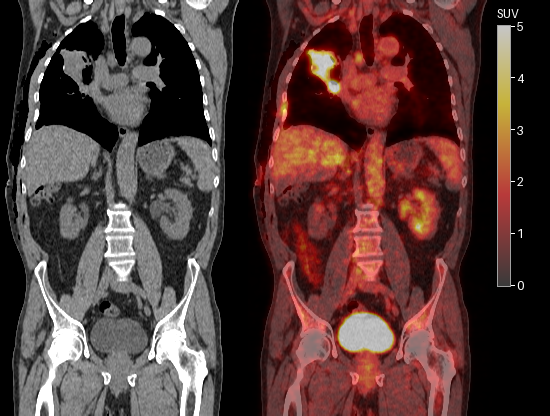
PET/CT with FDG, coronal view; left: CT; right: fused PET/CT.
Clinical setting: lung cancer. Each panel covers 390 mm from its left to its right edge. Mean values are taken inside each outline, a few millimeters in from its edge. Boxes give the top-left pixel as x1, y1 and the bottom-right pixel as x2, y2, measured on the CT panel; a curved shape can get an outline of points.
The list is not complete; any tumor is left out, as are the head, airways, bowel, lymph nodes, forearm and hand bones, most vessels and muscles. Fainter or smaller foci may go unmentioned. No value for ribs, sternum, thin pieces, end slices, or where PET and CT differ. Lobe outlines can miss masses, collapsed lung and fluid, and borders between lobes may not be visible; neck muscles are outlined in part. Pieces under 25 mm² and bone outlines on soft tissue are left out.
The plane lies in the middle of the trunk.
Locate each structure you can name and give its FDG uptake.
On this slice:
- Left adrenal gland: x1=146 y1=174 x2=150 y2=179
- Right adrenal gland: x1=91 y1=169 x2=101 y2=181
- Urinary bladder: x1=91 y1=320 x2=146 y2=353; peak over SUV 5, where the scale ends
- Left kidney: x1=160 y1=189 x2=192 y2=239; SUVmean about 2.4
- Right kidney: x1=60 y1=204 x2=82 y2=239
- Liver: x1=26 y1=126 x2=98 y2=194; SUVmean about 2.1
- Left lower lobe: x1=139 y1=88 x2=210 y2=143; SUVmean about 0.5
- Right lower lobe: x1=43 y1=107 x2=117 y2=149; SUVmean about 0.3
- Right middle lobe: x1=35 y1=81 x2=93 y2=128; SUVmean about 0.5
- Left upper lobe: x1=132 y1=13 x2=200 y2=98; SUVmean about 0.5
- Right upper lobe: x1=58 y1=22 x2=102 y2=59 and x1=41 y1=52 x2=71 y2=83 and x1=86 y1=67 x2=90 y2=78; SUVmean about 0.5
- Pancreas: x1=180 y1=176 x2=192 y2=185
- Spleen: outline 179,137 199,139 208,146 209,155 213,163 213,177 209,190 198,188 198,172 193,161 179,145 179,142 176,140 162,141 163,139 178,139; SUVmean about 1.9
- Stomach: x1=138 y1=141 x2=173 y2=173; SUVmean about 1.2
- Right thyroid lobe: x1=109 y1=2 x2=113 y2=18
- Left atrium: x1=105 y1=88 x2=141 y2=123; SUVmean about 1.8
- Aorta: x1=116 y1=133 x2=137 y2=200 and x1=130 y1=37 x2=150 y2=55; SUVmean about 2.1
- Left iliac artery: x1=128 y1=281 x2=145 y2=299
- Left common iliac vein: x1=111 y1=281 x2=129 y2=291
- Left iliac vein: x1=144 y1=305 x2=150 y2=316
- Right iliac vein: x1=92 y1=274 x2=110 y2=304; SUVmean about 1.6
- Inferior vena cava: x1=91 y1=154 x2=96 y2=166 and x1=105 y1=266 x2=110 y2=273
- Portal and splenic vein: x1=182 y1=165 x2=190 y2=173
- Pulmonary artery: x1=133 y1=66 x2=164 y2=87 and x1=103 y1=73 x2=126 y2=89; SUVmean about 1.9
- Left gluteus medius: x1=195 y1=275 x2=212 y2=344; SUVmean about 0.8
- Right gluteus medius: x1=21 y1=279 x2=38 y2=346; SUVmean about 0.7
- Left gluteus minimus: x1=185 y1=298 x2=198 y2=346; SUVmean about 0.9
- Right gluteus minimus: x1=37 y1=294 x2=49 y2=344; SUVmean about 0.7
- Left iliopsoas: x1=134 y1=217 x2=178 y2=318; SUVmean about 0.8
- Left iliacus: x1=181 y1=274 x2=190 y2=297
- Right iliopsoas: outline 97,229 101,234 102,244 96,284 82,316 74,319 55,303 48,291 48,287 57,298 70,296 73,293 81,257 93,232 and x1=54 y1=371 x2=59 y2=378; SUVmean about 0.8
- Left ilium and acetabulum: outline 188,259 195,260 198,271 182,322 185,336 183,338 168,336 157,345 157,359 155,357 148,359 154,330 158,322 164,319 183,299 189,289 191,270; SUVmean about 1.5
- Left inferior pubic (ischiopubic) ramus: x1=127 y1=373 x2=135 y2=385
- Right ilium and acetabulum: outline 41,260 45,260 44,274 42,275 45,289 54,303 66,315 82,324 88,357 85,357 84,349 79,346 78,341 74,338 70,336 57,338 52,334 54,322 48,312 48,305 34,273 34,268; SUVmean about 1.4
- Right inferior pubic (ischiopubic) ramus: x1=102 y1=371 x2=110 y2=383
- Left clavicle: x1=158 y1=0 x2=165 y2=3
- Right clavicle: x1=84 y1=0 x2=91 y2=3
- Left femur: x1=157 y1=334 x2=206 y2=415; SUVmean about 0.9
- Right femur: outline 59,334 73,334 78,337 81,345 80,353 77,359 65,359 55,367 53,378 50,382 53,415 35,415 37,397 40,388 48,378 50,370 48,349 54,337; SUVmean about 0.7
- Left humerus: x1=186 y1=0 x2=211 y2=8; SUVmean about 0.5
- Vertebrae (parts of four levels): x1=116 y1=202 x2=123 y2=205 and x1=105 y1=210 x2=133 y2=231 and x1=106 y1=236 x2=133 y2=256 and x1=109 y1=260 x2=133 y2=278; SUVmean about 2.0
- Right ribs: x1=81 y1=17 x2=90 y2=21 and x1=65 y1=30 x2=71 y2=35 and x1=52 y1=43 x2=59 y2=50 and x1=45 y1=58 x2=49 y2=65 and x1=38 y1=73 x2=42 y2=83 and x1=34 y1=92 x2=38 y2=102 and x1=34 y1=111 x2=37 y2=121 and x1=25 y1=127 x2=30 y2=140 and x1=21 y1=156 x2=24 y2=166 and x1=22 y1=184 x2=24 y2=192
- Left ribs: x1=155 y1=11 x2=164 y2=16 and x1=174 y1=24 x2=184 y2=33 and x1=189 y1=43 x2=192 y2=50 and x1=195 y1=60 x2=199 y2=68 and x1=200 y1=77 x2=203 y2=85 and x1=203 y1=94 x2=206 y2=104 and x1=204 y1=111 x2=208 y2=121 and x1=209 y1=127 x2=213 y2=140 and x1=212 y1=148 x2=216 y2=160 and x1=214 y1=176 x2=217 y2=186 and x1=209 y1=208 x2=212 y2=214
On PET there is increased uptake at x1=168 y1=223 x2=171 y2=229, in or next to the left kidney (peak SUV 4.9 in this picture).
Increased uptake in the chest, right of the midline, next to the right upper lobe and the right middle lobe covers x1=59 y1=51 x2=91 y2=93 (peak over SUV 5, where the scale ends). A focus of increased uptake lies in the chest, right of the midline, next to the right middle lobe and a right rib, at x1=33 y1=103 x2=38 y2=111; peak SUV 3.8 in this picture. A focus of increased uptake lies in the chest, right of the midline, at x1=109 y1=54 x2=112 y2=61; peak SUV 3.2 in this picture.